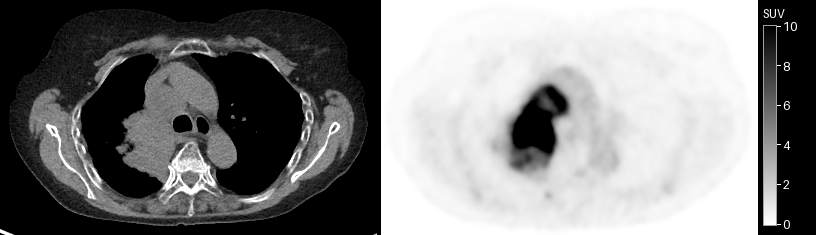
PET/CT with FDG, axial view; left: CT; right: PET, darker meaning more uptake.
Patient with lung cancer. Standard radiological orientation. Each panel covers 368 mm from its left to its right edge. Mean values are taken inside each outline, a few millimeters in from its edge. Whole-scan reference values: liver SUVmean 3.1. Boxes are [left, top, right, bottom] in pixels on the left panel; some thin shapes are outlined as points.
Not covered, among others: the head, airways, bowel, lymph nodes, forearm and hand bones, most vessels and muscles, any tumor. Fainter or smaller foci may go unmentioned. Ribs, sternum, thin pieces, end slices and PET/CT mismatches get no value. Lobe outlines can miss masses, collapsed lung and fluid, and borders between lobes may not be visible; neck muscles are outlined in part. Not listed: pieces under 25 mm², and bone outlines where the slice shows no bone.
The slice passes through the chest.
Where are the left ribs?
At [255, 53, 277, 70] and [300, 94, 309, 105] and [305, 111, 312, 122] and [301, 130, 308, 142] and [287, 151, 300, 171] and [206, 170, 214, 185] and [242, 194, 267, 202].
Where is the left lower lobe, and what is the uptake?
At [217, 146, 290, 193]; SUVmean about 0.7, well below the liver.
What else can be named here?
Sternum: [171, 40, 210, 55]
Left deep back muscles: [196, 193, 226, 211]; SUVmean about 1.0
Right upper lobe: [81, 55, 156, 170]; SUVmean about 0.6, well below the liver
Right lower lobe: [98, 165, 160, 196]; SUVmean about 0.9, well below the liver
Left scapula: [291, 122, 339, 181]
Vertebrae (parts of two levels): [173, 141, 205, 171] and outline 200,175 221,195 216,196 200,188 192,193 179,190 165,202 160,199 178,176 191,189 and [188, 199, 193, 215]; SUVmean about 1.4
Right deep back muscles: [156, 194, 187, 213]; SUVmean about 1.2
Left upper lobe: [195, 52, 302, 153]; SUVmean about 0.6, well below the liver
Right scapula: outline 47,125 52,125 56,128 60,138 60,150 63,158 82,176 93,197 88,196 87,187 80,176 63,162 58,151 58,141 48,130
Aorta: [172, 68, 217, 111] and [208, 129, 236, 168]; SUVmean about 2.3, below the liver
Right ribs: [99, 59, 124, 86] and [73, 108, 79, 125] and [72, 126, 79, 141] and [77, 146, 85, 156] and [85, 166, 100, 189] and [165, 167, 175, 188]
An area of increased uptake lies in the chest, right of the midline, next to the aorta and the right lower lobe, covering [126, 83, 189, 171]; peak over SUV 10, where the scale ends.